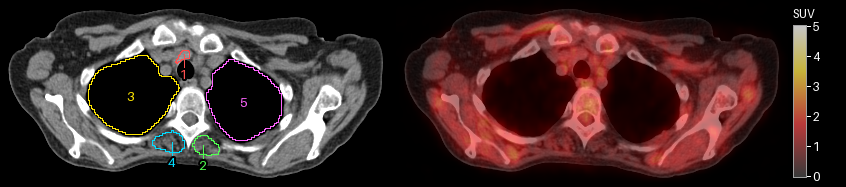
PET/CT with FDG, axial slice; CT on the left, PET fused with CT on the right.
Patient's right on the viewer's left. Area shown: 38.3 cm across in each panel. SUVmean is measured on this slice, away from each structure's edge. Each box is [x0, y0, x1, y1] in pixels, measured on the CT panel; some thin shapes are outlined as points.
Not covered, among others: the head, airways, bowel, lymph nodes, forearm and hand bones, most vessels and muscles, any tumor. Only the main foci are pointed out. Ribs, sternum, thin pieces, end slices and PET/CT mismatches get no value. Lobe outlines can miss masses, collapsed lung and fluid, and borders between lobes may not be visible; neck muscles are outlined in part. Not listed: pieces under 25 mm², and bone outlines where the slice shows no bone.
The slice passes through the chest.
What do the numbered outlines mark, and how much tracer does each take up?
1: right thyroid lobe
2: left deep back muscles, SUVmean about 0.8
3: right upper lobe, SUVmean about 0.4
4: right deep back muscles, SUVmean about 1.1
5: left upper lobe, SUVmean about 0.3
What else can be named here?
Left thyroid lobe: [190, 51, 201, 67]
Left clavicle: [200, 33, 223, 52]; SUVmean about 1.7
Right clavicle: [151, 24, 176, 44]; SUVmean about 1.6
Left scapula: outline 325,85 338,90 340,104 322,115 325,132 317,154 307,158 313,134 304,130 284,140 263,166 262,162 271,149 304,118; SUVmean about 1.4
Right scapula: outline 47,94 60,95 62,97 63,115 66,122 81,136 97,142 104,148 112,159 110,162 97,145 88,142 83,142 80,145 78,156 73,156 70,153 74,143 73,134 66,125 59,107 46,99
Sternum: [171, 22, 206, 37]
Vertebra: [164, 89, 209, 145]; SUVmean about 1.9
Right ribs: [115, 41, 142, 60] and [80, 69, 93, 86] and [77, 95, 88, 115] and [169, 104, 175, 114] and [102, 130, 139, 143]
Left ribs: [232, 50, 261, 71] and [280, 84, 291, 100] and [280, 115, 290, 129] and [235, 146, 258, 151]